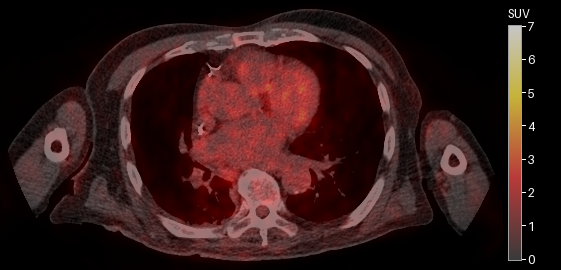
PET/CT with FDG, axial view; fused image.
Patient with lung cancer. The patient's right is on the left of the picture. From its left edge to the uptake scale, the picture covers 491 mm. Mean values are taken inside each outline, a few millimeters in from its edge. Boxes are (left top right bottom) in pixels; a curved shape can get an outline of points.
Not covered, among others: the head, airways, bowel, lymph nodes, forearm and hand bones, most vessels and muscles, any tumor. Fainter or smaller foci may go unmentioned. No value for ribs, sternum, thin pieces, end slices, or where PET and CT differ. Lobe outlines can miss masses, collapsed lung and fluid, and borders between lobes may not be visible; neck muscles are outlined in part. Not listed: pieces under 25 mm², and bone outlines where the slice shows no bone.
Thoracic level.
Left lower lobe, (287 118 383 221), SUVmean about 0.7. Right lower lobe, (159 176 233 224), SUVmean about 0.9. The right middle lobe is at (140 76 196 186), SUVmean about 0.5. Left upper lobe, (268 41 381 146), SUVmean about 0.6. Right upper lobe, outline 185,54 204,56 198,73 188,78 172,98 160,101 146,113 139,127 139,143 147,167 159,184 170,187 157,203 142,180 131,140 133,94 145,74, SUVmean about 0.5. Myocardium, (263 62 321 130), SUVmean about 2.1. Left atrium, (216 116 282 164), SUVmean about 1.7. Right atrium at (197 84 209 109). Left ventricle at (288 85 298 104). Right ventricle, (230 51 276 90), SUVmean about 1.7. The aorta is at (207 85 249 120) and (282 165 310 194), SUVmean about 1.7. The left deep back muscles are at (270 230 302 246), SUVmean about 0.7. Right deep back muscles (228 230 258 246): SUVmean about 0.8. Left humerus, (440 144 465 174), SUVmean about 0.7. Right humerus (45 128 68 161): SUVmean about 0.8. Sternum: (231 32 264 46). The vertebrae (parts of two levels) are at (228 170 296 237) and (260 230 266 243), SUVmean about 1.3. Right ribs at (165 42 192 57) and (125 68 144 98) and (122 118 130 149) and (128 164 141 195) and outline 242,203 247,208 245,213 221,237 176,235 162,220 169,219 193,228 222,227 235,216. The left ribs are at (298 31 319 41) and (347 47 370 69) and (377 84 389 112) and (384 128 393 160) and outline 379,181 383,181 383,184 366,215 352,226 340,227 347,223 351,213 367,198 and (279 201 285 213).